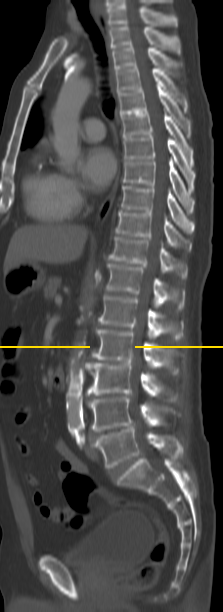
The yellow line on this side view shows where the following axial slice lies.
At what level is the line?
The line crosses the L2 vertebral body.
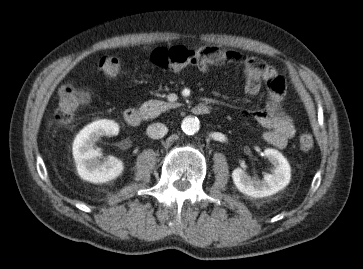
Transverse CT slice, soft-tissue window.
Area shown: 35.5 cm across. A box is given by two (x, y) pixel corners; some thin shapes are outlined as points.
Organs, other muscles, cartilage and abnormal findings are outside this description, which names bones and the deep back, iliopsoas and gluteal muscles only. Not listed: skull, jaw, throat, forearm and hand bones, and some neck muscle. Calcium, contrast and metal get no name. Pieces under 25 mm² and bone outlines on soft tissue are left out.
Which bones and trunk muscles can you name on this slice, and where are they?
On this slice:
- L2 vertebra: (138, 146)-(211, 212)
- Left 10th rib: (318, 111)-(322, 122)
- Left 11th rib: (312, 171)-(321, 187)
- Left 12th rib: (271, 214)-(282, 221)
- Right 11th rib: (37, 156)-(45, 178)
- Right 12th rib: (77, 203)-(88, 210)
- Left deep back muscles: (185, 203)-(254, 244)
- Right deep back muscles: (98, 199)-(173, 238)
- Left psoas: (212, 154)-(227, 192)
- Right psoas: (135, 150)-(156, 179)